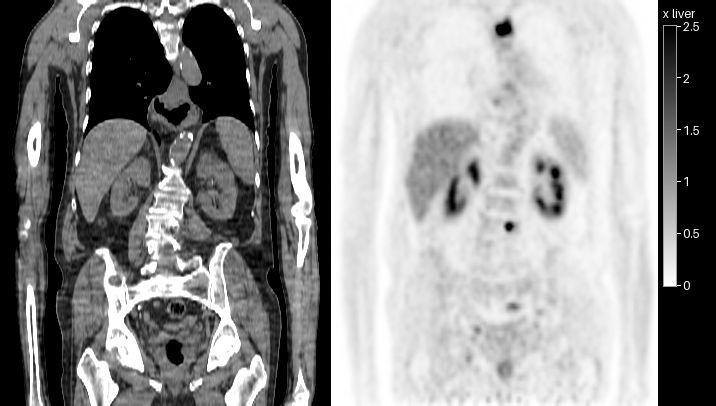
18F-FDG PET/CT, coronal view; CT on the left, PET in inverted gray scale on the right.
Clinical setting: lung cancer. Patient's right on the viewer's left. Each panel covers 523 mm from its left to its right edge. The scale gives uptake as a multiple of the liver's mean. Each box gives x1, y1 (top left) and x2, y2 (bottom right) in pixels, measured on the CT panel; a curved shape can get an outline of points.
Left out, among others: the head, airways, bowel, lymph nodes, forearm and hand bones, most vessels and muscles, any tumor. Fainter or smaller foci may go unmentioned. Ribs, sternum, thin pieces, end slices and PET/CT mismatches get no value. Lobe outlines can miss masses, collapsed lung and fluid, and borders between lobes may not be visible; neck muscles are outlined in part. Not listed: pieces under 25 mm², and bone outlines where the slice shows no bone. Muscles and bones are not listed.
The plane lies in the back part of the trunk.
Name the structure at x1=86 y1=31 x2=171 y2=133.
Lower lobe of the right lung, about 0.2 x liver.
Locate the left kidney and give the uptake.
At x1=196 y1=153 x2=236 y2=218; about 1.6 x liver.
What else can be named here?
Right adrenal: x1=147 y1=144 x2=149 y2=149
Spleen: x1=215 y1=116 x2=253 y2=183; about 0.6 x liver
Right kidney: x1=110 y1=156 x2=149 y2=218; about 1.8 x liver
Liver: x1=76 y1=119 x2=146 y2=221; here 1.0 times the whole liver's mean
Aorta: x1=180 y1=50 x2=201 y2=86 and x1=169 y1=131 x2=192 y2=165; about 0.7 x liver
Lower lobe of the left lung: x1=183 y1=31 x2=253 y2=130; about 0.2 x liver
Upper lobe of the right lung: x1=96 y1=6 x2=153 y2=40; about 0.1 x liver
Upper lobe of the left lung: x1=183 y1=3 x2=239 y2=43; about 0.2 x liver
On PET there is increased uptake at x1=221 y1=169 x2=227 y2=177, x1=222 y1=206 x2=228 y2=211 and x1=224 y1=184 x2=230 y2=199, in or next to the left kidney (brightest of these: peak above the display maximum of 2.5 x liver). Increased uptake in or close to the right kidney lies at x1=117 y1=181 x2=124 y2=211 and x1=139 y1=166 x2=146 y2=180; highest among them: peak above the display maximum of 2.5 x liver.
A focus of increased uptake lies at the edge of the spine, at x1=165 y1=19 x2=181 y2=36; peak above the display maximum of 2.5 x liver. There is a focus of increased uptake in the abdomen, left of the midline, next to the spine (peak above the display maximum of 2.5 x liver), at x1=174 y1=222 x2=181 y2=230. Uptake next to a vertebra can come from degenerative change or muscle, though infection, inflammation or a tumor can look alike.